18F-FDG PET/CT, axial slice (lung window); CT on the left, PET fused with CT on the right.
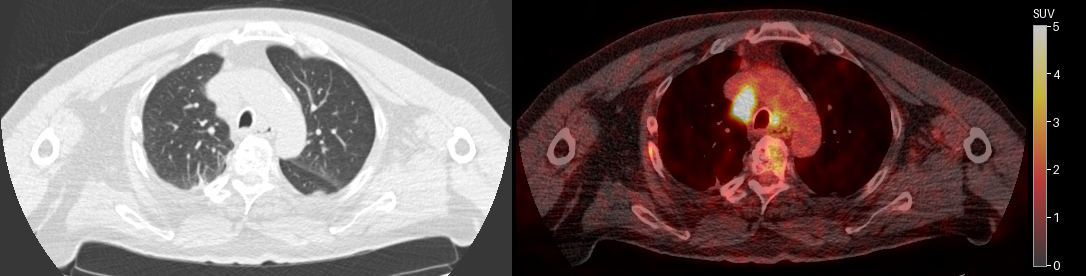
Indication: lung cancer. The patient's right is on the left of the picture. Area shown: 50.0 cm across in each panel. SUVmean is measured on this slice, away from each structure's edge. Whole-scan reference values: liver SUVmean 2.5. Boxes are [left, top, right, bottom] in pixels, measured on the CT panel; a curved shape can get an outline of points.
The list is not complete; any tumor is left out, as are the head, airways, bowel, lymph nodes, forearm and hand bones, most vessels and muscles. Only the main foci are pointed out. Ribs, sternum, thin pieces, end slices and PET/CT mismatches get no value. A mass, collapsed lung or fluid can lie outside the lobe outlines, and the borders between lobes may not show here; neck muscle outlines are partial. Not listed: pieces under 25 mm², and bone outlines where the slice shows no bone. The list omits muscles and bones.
The slice passes through the chest.
Outlined structures:
- Left lower lobe: [280, 159, 342, 195]; SUVmean 0.6, well below the liver
- Left upper lobe: [266, 45, 374, 187]; SUVmean 0.4, well below the liver
- Right upper lobe: [143, 52, 233, 190]; SUVmean 0.6, well below the liver
- Aorta: [238, 69, 305, 156]; SUVmean 1.8, below the liver
There is a focus of increased uptake in the chest, right of the midline, next to the right upper lobe (peak above SUV 5, the top of the scale), at [215, 86, 238, 121]. There is a focus of increased uptake in the chest, near the midline, next to the aorta (peak SUV 4.8 in this picture), at [255, 113, 262, 124].